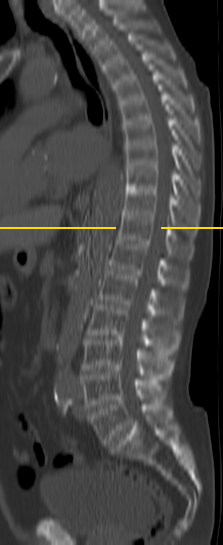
Sagittal CT along the spine; the yellow line, broken over the vertebra, marks the level of the next picture.
The line runs through the body of T11.
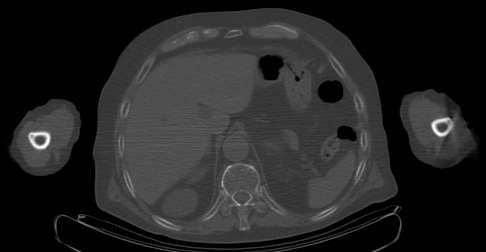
Axial CT, bone window.
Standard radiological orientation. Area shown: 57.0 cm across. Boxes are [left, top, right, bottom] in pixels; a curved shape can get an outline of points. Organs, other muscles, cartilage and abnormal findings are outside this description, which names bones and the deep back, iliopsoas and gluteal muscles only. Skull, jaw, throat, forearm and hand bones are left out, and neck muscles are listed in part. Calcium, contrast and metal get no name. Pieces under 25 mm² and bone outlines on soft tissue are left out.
Part of T10 at [238, 210, 248, 229]. The T11 vertebra is at [221, 164, 265, 214]. Left 6th rib at [330, 56, 344, 76]. The left 7th rib is at [354, 94, 362, 111]. Left 8th rib at [360, 132, 366, 148]. Left 9th rib at [355, 161, 365, 182]. Left 10th rib: [311, 206, 336, 220]. Left 11th rib: outline 261,188 269,194 281,209 285,211 285,214 274,210 261,197. Right 6th rib at [136, 62, 150, 82]. Right 7th rib: [121, 100, 129, 117]. The right 8th rib is at [118, 136, 123, 155]. Right 9th rib: [124, 170, 134, 197]. The right 10th rib is at [153, 216, 181, 230]. Right 11th rib: [201, 195, 222, 220]. Sternum at [229, 30, 238, 37]. The left humerus is at [431, 117, 452, 136]. Right humerus: [28, 130, 51, 149]. Left deep back muscles: [249, 212, 293, 226]. Right deep back muscles at [199, 214, 237, 231].